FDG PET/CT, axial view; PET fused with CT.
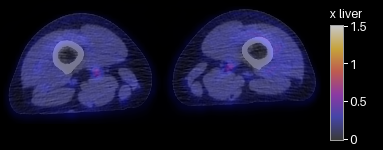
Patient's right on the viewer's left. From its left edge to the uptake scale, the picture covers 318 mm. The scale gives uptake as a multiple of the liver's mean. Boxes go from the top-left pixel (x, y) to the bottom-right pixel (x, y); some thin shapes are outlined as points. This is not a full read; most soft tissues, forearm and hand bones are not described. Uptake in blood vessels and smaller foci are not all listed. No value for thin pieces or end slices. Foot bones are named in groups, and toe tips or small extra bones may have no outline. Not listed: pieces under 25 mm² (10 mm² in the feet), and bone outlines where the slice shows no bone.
Thigh level.
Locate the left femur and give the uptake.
At (242, 36) to (272, 69); mean uptake 0.1 times the liver's.
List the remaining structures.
Right femur: (52, 40) to (83, 74); mean uptake 0.1 times the liver's